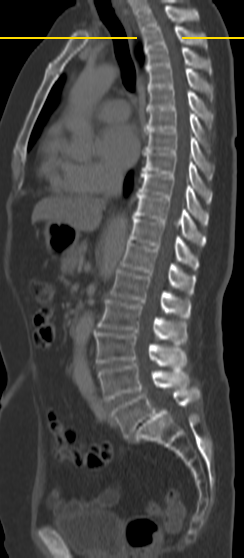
Sagittal CT along the spine; the yellow line, broken over the vertebra, marks the level of the next picture.
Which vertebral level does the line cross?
The slice is at T2.
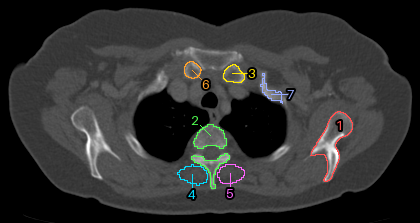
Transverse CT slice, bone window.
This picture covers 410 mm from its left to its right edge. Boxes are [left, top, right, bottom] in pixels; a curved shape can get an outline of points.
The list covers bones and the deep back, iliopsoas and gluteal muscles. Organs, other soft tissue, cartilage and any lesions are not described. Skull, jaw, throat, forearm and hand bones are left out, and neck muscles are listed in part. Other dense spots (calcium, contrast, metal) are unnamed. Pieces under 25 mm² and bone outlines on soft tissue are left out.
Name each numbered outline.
1: left scapula
2: T2 vertebra
3: left clavicle
4: right deep back muscles
5: left deep back muscles
6: right clavicle
7: left 1st rib
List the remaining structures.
Left 2nd rib: [270, 146, 289, 160]
Right 1st rib: outline 162,72 166,76 166,85 159,91 150,92 148,96 140,98 137,102 140,92 146,86 152,86 157,76
Right 2nd rib: [127, 135, 146, 157]
Sternum: [185, 47, 238, 69]
Right scapula: outline 80,107 92,111 105,141 118,157 108,153 98,157 100,179 91,173 85,152 86,136 71,120 72,114